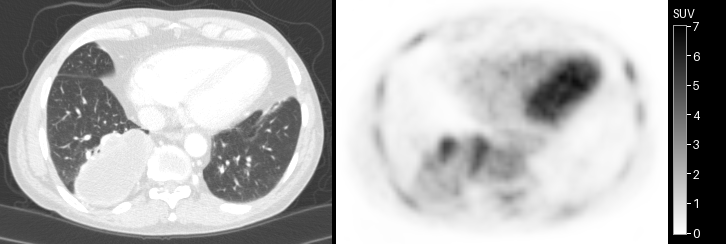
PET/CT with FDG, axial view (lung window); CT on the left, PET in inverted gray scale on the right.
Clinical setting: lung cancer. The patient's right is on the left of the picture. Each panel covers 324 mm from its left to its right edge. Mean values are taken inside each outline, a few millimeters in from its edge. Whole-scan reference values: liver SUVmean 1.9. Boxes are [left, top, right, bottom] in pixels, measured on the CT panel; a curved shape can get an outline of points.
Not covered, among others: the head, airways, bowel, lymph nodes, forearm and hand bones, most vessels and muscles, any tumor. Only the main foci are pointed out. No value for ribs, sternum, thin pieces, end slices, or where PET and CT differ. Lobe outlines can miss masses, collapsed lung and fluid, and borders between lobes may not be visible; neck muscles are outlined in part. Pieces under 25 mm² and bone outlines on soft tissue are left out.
Thoracic level.
Anatomy and uptake:
Left lower lobe: [203, 97, 300, 202]; SUVmean 0.4, well below the liver
Right lower lobe: [47, 75, 132, 193]; SUVmean 0.3, well below the liver
Right middle lobe: [58, 42, 114, 77]; SUVmean 0.2, well below the liver
Myocardium: outline 244,52 262,55 269,65 271,74 263,93 222,127 207,128 193,122 184,108 184,95; SUVmean 4.1, well above the liver
Right atrium: [129, 69, 174, 107]; SUVmean 1.6, below the liver
Left ventricle: [199, 60, 262, 114]; SUVmean 5.7, well above the liver
Right ventricle: [149, 46, 243, 97]; SUVmean 2.1, similar to the liver
Aorta: [184, 134, 206, 156]; SUVmean 1.7, similar to the liver
Inferior vena cava: [138, 106, 165, 130]; SUVmean 1.2, below the liver
Left deep back muscles: [178, 199, 222, 222]; SUVmean 0.8
Right deep back muscles: [121, 202, 166, 222]; SUVmean 0.7
Vertebrae (parts of three levels): [147, 160, 180, 181] and [178, 186, 188, 190] and [150, 189, 189, 207] and [169, 214, 174, 219]
Right ribs: [70, 31, 90, 50] and [41, 78, 51, 107] and [39, 128, 46, 158] and [58, 186, 88, 211] and [113, 203, 129, 211]
Left ribs: [289, 58, 300, 84] and [301, 105, 306, 125] and [284, 154, 297, 181] and [221, 205, 249, 213]
An area of increased uptake lies in the chest, right of the midline, next to the spine, covering [90, 136, 185, 176]; peak SUV 5.1 in this picture.